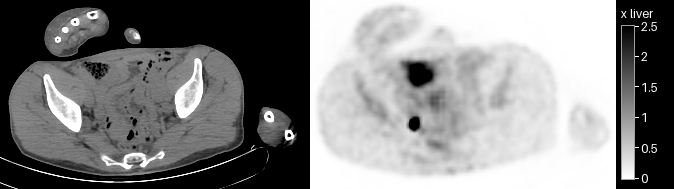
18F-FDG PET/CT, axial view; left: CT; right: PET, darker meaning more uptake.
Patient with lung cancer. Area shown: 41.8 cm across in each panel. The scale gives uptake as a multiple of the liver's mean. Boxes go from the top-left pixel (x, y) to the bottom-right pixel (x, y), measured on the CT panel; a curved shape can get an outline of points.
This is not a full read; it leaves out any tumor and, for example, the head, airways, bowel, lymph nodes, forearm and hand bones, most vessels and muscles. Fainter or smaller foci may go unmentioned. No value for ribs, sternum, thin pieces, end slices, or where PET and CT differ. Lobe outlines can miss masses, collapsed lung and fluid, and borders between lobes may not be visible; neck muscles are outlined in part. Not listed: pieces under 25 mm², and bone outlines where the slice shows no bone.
The slice passes through the pelvis.
Structures:
- Left external iliac artery: (160, 72) to (164, 84)
- Right external iliac artery: (86, 84) to (91, 93) and (76, 72) to (82, 78)
- Left external iliac vein: (152, 84) to (164, 102); about 0.7 x liver
- Right external iliac vein: (85, 94) to (93, 106)
- Left gluteus maximus: (165, 114) to (234, 161); about 0.3 x liver
- Right gluteus maximus: (23, 136) to (104, 168); about 0.3 x liver
- Left gluteus medius: (193, 57) to (239, 124); about 0.3 x liver
- Right gluteus medius: (12, 82) to (50, 137); about 0.3 x liver
- Left gluteus minimus: (197, 59) to (219, 112); about 0.3 x liver
- Right gluteus minimus: outline (32, 77) (36, 78) (39, 83) (44, 104) (63, 127) (48, 122) (31, 107) (28, 84); about 0.4 x liver
- Left iliopsoas muscle: (164, 48) to (202, 90); about 0.3 x liver
- Right iliopsoas muscle: (38, 65) to (85, 102); about 0.5 x liver
- Left iliac bone: (175, 59) to (202, 117); about 0.7 x liver
- Right iliac bone: (43, 75) to (80, 131); about 0.9 x liver
- Sacrum: (102, 151) to (163, 168); about 0.6 x liver
There is increased uptake at (97, 63) to (122, 86) and (99, 117) to (109, 130) (highest among them: peak above the display maximum of 2.5 x liver).